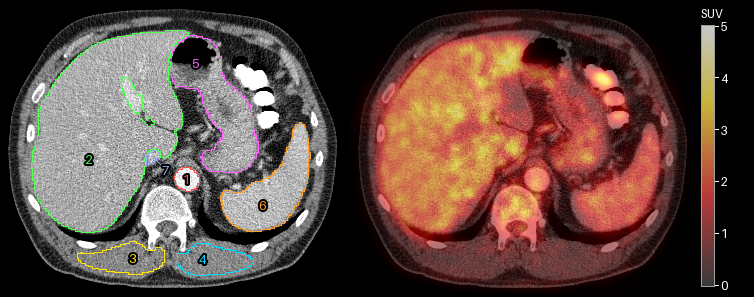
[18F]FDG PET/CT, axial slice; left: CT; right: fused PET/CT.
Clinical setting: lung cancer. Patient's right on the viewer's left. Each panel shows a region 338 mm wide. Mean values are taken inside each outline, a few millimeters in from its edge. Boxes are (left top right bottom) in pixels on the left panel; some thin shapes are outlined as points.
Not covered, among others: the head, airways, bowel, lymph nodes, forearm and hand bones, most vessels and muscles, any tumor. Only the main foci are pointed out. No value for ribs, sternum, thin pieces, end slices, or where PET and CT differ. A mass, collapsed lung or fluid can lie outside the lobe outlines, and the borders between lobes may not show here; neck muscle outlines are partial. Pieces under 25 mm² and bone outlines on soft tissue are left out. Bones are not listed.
Lower chest and upper abdomen.
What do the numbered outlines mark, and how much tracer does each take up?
1: aorta, SUVmean about 2.3, similar to the liver
2: liver, SUVmean about 2.5
3: right deep back muscles, SUVmean about 0.7
4: left deep back muscles, SUVmean about 0.7
5: stomach, SUVmean about 1.5, below the liver
6: spleen, SUVmean about 1.9, below the liver
7: inferior vena cava
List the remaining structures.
Left lower lobe: outline 200,207 205,217 220,232 228,235 284,229 261,242 237,243 215,238 198,220
Right lower lobe: outline 137,210 133,225 121,238 86,240 74,237 68,232 83,236 107,235 121,229
Portal and splenic vein: (122 78 141 112)